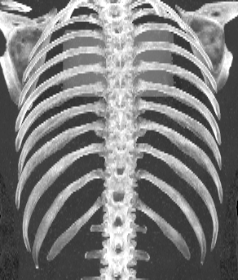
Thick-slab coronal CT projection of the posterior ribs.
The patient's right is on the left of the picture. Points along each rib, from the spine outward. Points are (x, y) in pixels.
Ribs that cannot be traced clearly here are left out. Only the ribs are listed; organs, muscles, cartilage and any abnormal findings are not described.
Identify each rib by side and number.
Right rib 2: (83, 5)
Left rib 2: (141, 1)
Right rib 3: (86, 18)
Left rib 3: (143, 12)
Right rib 4: (88, 33) (68, 36) (49, 48)
Left rib 4: (146, 27) (167, 27) (188, 39)
Right rib 5: (90, 50) (70, 53) (49, 63)
Left rib 5: (148, 45) (169, 47) (191, 56)
Right rib 6: (91, 67) (70, 73) (49, 82)
Left rib 6: (149, 65) (170, 68) (191, 78)
Right rib 7: (91, 87) (70, 93) (49, 103)
Left rib 7: (149, 85) (170, 91) (191, 101)
Right rib 8: (91, 107) (70, 112) (49, 125)
Left rib 8: (149, 106) (170, 112) (191, 124)
Right rib 9: (91, 127) (70, 134) (49, 148)
Left rib 9: (149, 125) (170, 134) (191, 149)
Right rib 10: (91, 148) (70, 158) (49, 178)
Left rib 10: (149, 149) (170, 160) (190, 177)
Right rib 11: (90, 176) (69, 190) (48, 219)
Left rib 11: (149, 176) (169, 190) (189, 213)
Right rib 12: (89, 213) (68, 235) (48, 256)
Left rib 12: (148, 211) (168, 231) (188, 253)